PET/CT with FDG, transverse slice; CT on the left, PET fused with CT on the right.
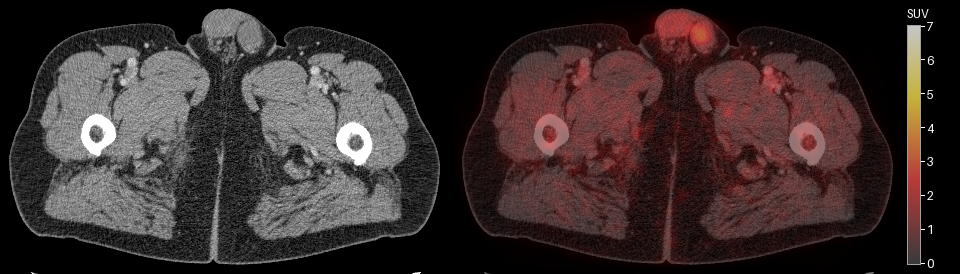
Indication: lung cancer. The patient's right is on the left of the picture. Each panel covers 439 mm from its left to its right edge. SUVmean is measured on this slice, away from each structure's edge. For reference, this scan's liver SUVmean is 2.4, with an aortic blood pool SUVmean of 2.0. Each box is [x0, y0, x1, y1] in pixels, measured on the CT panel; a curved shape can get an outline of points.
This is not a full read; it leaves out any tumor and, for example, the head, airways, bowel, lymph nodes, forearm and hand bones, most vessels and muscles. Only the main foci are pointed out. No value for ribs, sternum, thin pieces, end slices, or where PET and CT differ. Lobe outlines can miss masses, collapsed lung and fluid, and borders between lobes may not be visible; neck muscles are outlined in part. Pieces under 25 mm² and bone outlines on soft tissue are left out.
Upper thighs.
Outlined structures:
Left gluteus maximus: [254, 177, 395, 236]; mean SUV 0.6
Right gluteus maximus: [57, 169, 170, 233]; mean SUV 0.6
Left femur: [336, 122, 371, 163]; mean SUV 1.2
Right femur: [81, 114, 115, 154]; mean SUV 1.3